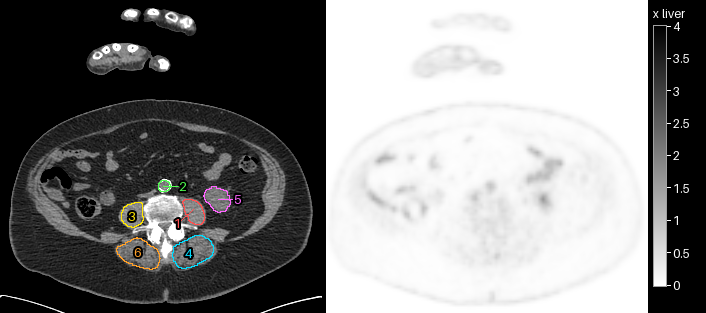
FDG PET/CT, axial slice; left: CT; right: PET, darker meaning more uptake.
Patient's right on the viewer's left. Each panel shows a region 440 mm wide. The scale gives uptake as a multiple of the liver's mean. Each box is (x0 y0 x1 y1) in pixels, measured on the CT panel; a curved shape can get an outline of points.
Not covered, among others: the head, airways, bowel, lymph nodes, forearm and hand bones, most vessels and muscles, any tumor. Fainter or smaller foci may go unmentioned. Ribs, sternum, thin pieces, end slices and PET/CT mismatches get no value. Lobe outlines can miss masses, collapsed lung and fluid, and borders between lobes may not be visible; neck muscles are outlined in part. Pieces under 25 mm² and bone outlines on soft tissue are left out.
The slice passes through the abdomen.
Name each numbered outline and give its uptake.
1: left psoas, mean uptake 0.2 times the liver's
2: aorta, mean uptake 0.8 times the liver's
3: right psoas, mean uptake 0.2 times the liver's
4: left deep back muscles, mean uptake 0.3 times the liver's
5: left kidney
6: right deep back muscles, mean uptake 0.2 times the liver's
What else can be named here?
Inferior vena cava: (145 192 152 195)
Vertebrae (parts of two levels): outline 156,198 173,200 178,206 179,222 195,228 183,226 183,236 179,239 176,230 169,229 172,224 170,221 159,222 156,224 159,229 153,233 153,243 148,239 145,229 134,233 135,228 149,224 146,210 148,204 and (168 229 178 240) and (154 230 160 243) and (161 240 167 251) and (165 245 170 251); mean uptake 0.4 times the liver's